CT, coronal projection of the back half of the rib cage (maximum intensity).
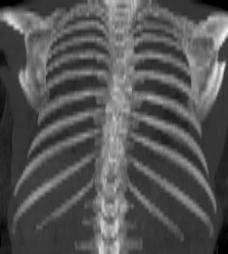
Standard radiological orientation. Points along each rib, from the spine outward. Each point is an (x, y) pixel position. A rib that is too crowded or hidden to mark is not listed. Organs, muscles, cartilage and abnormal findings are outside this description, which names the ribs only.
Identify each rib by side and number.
Right rib 1: (94, 1)
Left rib 1: (153, 1)
Right rib 2: (71, 11)
Right rib 3: (92, 14) (70, 20)
Right rib 4: (90, 24) (69, 29)
Right rib 5: (89, 37) (69, 42) (49, 55)
Left rib 5: (148, 37) (169, 41)
Right rib 6: (90, 53) (70, 57) (50, 67)
Left rib 6: (149, 55) (171, 59) (190, 75)
Right rib 7: (92, 72) (71, 74) (49, 83)
Left rib 7: (150, 76) (171, 80) (189, 90)
Right rib 8: (91, 93) (69, 97) (47, 110)
Left rib 8: (148, 97) (168, 103) (187, 116)
Right rib 9: (88, 114) (66, 122) (44, 134)
Left rib 9: (145, 118) (165, 126) (185, 139)
Right rib 10: (85, 137) (63, 145) (41, 157)
Left rib 10: (143, 140) (163, 151) (182, 162)
Right rib 11: (82, 162) (60, 176) (39, 192)
Left rib 11: (140, 166) (160, 180) (180, 195)
Right rib 12: (80, 193) (59, 212) (38, 228)
Left rib 12: (139, 195) (159, 214) (180, 235)